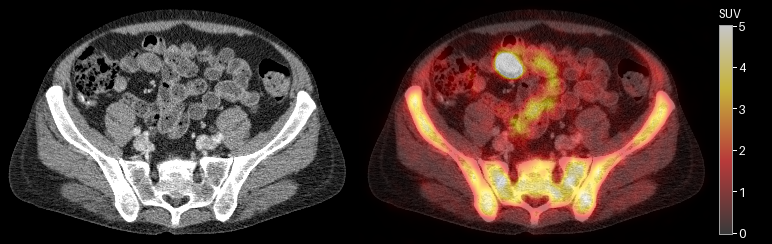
[18F]FDG PET/CT, transverse slice; CT on the left, PET fused with CT on the right.
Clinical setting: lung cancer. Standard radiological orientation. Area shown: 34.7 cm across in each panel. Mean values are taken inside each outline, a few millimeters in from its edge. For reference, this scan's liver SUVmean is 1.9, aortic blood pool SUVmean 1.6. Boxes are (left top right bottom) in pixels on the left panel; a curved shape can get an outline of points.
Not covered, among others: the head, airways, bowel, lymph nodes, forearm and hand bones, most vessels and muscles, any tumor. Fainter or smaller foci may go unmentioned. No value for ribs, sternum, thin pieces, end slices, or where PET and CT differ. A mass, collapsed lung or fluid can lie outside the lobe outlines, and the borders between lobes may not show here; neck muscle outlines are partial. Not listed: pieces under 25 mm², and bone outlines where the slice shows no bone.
Pelvic level.
[{"structure": "left iliac artery", "location": "(215 131 223 140)"}, {"structure": "right iliac artery", "location": "(132 128 140 136)"}, {"structure": "left iliac vein", "location": "(199 137 218 148)"}, {"structure": "right iliac vein", "location": "(133 137 146 150)"}, {"structure": "left deep back muscles", "location": "(182 211 208 224)", "uptake": "SUVmean about 0.8"}, {"structure": "right deep back muscles", "location": "(142 208 169 224)", "uptake": "SUVmean about 0.9"}, {"structure": "left gluteus maximus", "location": "(239 180 295 216)", "uptake": "SUVmean about 0.9"}, {"structure": "right gluteus maximus", "location": "(58 182 114 217)", "uptake": "SUVmean about 0.8"}, {"structure": "left gluteus medius", "location": "outline 312,120 317,125 317,140 311,161 249,193 242,193 250,175 267,158 294,145", "uptake": "SUVmean about 0.8"}, {"structure": "right gluteus medius", "location": "outline 39,125 98,169 111,191 102,193 44,164 36,150", "uptake": "SUVmean about 0.7"}, {"structure": "right gluteus minimus", "location": "(44 109 66 142)"}, {"structure": "left iliopsoas", "location": "(216 103 292 153)", "uptake": "SUVmean about 0.9"}, {"structure": "right iliopsoas", "location": "(68 103 135 154)", "uptake": "SUVmean about 0.9"}, {"structure": "left ilium", "location": "outline 299,91 308,92 314,101 305,124 291,140 262,157 249,171 238,189 234,210 221,221 215,216 213,206 232,171 233,158 252,154 278,136 292,116", "uptake": "SUVmean about 3.5"}, {"structure": "right ilium", "location": "outline 55,85 60,86 64,107 78,131 104,154 118,162 121,160 118,163 121,174 138,203 137,216 132,221 127,221 116,208 115,192 99,163 91,154 65,139 56,125 45,96 48,88", "uptake": "SUVmean about 3.4"}, {"structure": "sacrum", "location": "(121 157 231 224)", "uptake": "SUVmean about 3.9"}]
Further areas of uptake in the abdomen or pelvis: (136 52 163 77); peak over SUV 5, where the scale ends.